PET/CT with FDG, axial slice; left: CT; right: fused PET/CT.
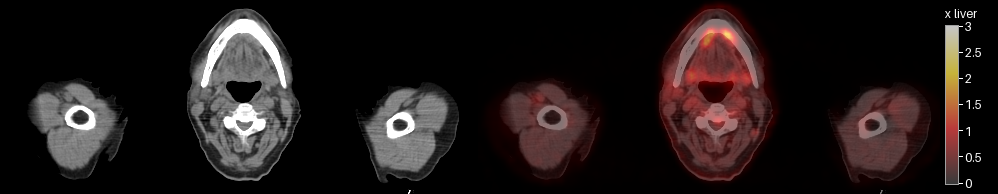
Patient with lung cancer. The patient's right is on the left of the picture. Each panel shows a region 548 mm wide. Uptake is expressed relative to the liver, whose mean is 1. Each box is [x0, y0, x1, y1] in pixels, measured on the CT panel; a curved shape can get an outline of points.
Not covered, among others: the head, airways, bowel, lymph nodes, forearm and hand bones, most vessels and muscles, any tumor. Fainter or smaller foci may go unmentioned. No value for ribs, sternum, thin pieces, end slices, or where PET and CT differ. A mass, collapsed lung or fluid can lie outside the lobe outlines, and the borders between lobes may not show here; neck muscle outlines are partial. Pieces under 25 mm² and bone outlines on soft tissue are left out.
Level of the upper cervical spine.
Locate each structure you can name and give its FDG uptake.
Left humerus, [387, 112, 415, 137], mean uptake 0.2 times the liver's. Right humerus, [64, 105, 94, 129], mean uptake 0.2 times the liver's. The cervical vertebrae (parts of two levels) are at [238, 103, 251, 110] and [224, 109, 264, 142].
Focal uptake at the level of the upper neck, over 4 cm in front of the spine, at [251, 30, 260, 39]: peak uptake 1.9 times the liver's mean. A focus of increased uptake lies at the level of the upper neck, over 4 cm in front of the spine, near the midline, at [232, 30, 241, 44]; peak uptake 1.6 times the liver's mean.